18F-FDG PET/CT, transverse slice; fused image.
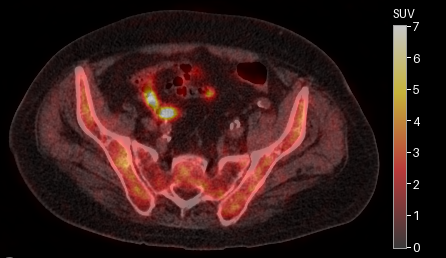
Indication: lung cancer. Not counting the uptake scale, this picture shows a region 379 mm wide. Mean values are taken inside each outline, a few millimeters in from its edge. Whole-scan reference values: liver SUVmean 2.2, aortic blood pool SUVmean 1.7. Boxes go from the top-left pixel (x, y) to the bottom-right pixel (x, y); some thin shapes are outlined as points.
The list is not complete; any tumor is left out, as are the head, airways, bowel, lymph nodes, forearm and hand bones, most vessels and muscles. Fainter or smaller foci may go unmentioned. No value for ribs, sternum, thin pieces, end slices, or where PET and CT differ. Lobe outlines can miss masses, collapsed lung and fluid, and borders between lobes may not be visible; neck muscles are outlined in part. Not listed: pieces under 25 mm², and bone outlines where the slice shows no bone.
Pelvic level.
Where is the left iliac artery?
At (256, 97) to (269, 107).
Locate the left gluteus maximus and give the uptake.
Outline (301, 180) (311, 180) (312, 184) (287, 199) (268, 218) (259, 222) (247, 221) (256, 203) (276, 189); SUVmean about 0.6.
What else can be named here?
Left deep back muscles: (187, 206) to (214, 228); SUVmean about 0.6
Left gluteus minimus: outline (310, 95) (317, 95) (328, 106) (316, 141) (300, 153) (284, 159) (284, 155) (303, 141); SUVmean about 0.9
Right gluteus minimus: outline (67, 80) (72, 83) (75, 118) (97, 148) (81, 141) (64, 121) (59, 92); SUVmean about 0.7
Right deep back muscles: (153, 200) to (177, 224); SUVmean about 0.6
Left gluteus medius: outline (330, 111) (336, 111) (342, 120) (339, 161) (326, 170) (298, 173) (261, 191) (273, 171) (321, 141) (324, 119); SUVmean about 0.8
Right gluteus medius: outline (50, 94) (57, 94) (58, 119) (68, 138) (108, 163) (112, 169) (111, 178) (78, 162) (59, 161) (43, 150) (39, 142) (39, 114); SUVmean about 0.8
Right iliopsoas: (90, 85) to (135, 133); SUVmean about 1.0
Sacrum: (131, 144) to (249, 215); SUVmean about 2.3
Right ilium: outline (78, 65) (86, 76) (98, 120) (108, 130) (129, 139) (135, 172) (153, 199) (152, 209) (147, 215) (131, 206) (101, 145) (79, 126) (75, 86); SUVmean about 2.7
Right iliac vein: (143, 119) to (155, 130)
Left iliopsoas: (247, 85) to (299, 147); SUVmean about 1.0
Left iliac vein: (230, 126) to (243, 138)
Left ilium: outline (303, 87) (309, 90) (304, 138) (292, 152) (273, 165) (239, 218) (224, 226) (217, 216) (219, 205) (244, 178) (251, 164) (251, 153) (275, 141) (285, 129); SUVmean about 2.6
Right gluteus maximus: (64, 166) to (126, 215); SUVmean about 0.5
There is also increased uptake at (144, 89) to (176, 119) (peak over SUV 7, where the scale ends), outside the named organs.